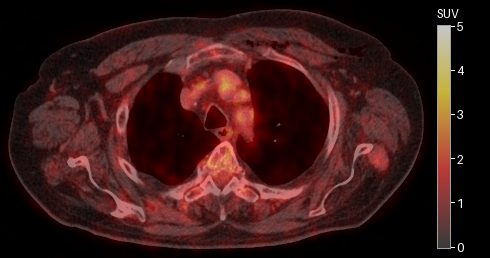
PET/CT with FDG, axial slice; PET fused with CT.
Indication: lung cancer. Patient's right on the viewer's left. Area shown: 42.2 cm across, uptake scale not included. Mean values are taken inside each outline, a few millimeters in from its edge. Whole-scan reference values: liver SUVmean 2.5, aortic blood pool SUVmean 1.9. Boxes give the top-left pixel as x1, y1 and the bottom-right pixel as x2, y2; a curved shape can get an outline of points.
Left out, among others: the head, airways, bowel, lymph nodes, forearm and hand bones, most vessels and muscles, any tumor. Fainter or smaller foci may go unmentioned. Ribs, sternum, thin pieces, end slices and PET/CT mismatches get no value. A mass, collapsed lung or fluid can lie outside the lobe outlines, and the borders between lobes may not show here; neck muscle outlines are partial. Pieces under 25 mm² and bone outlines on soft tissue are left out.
Chest.
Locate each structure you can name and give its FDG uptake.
| Structure | Location | Uptake |
|---|---|---|
| left lower lobe | x1=262 y1=177 x2=293 y2=184 | - |
| left upper lobe | x1=237 y1=61 x2=327 y2=176 | SUVmean about 0.5, well below the liver |
| right upper lobe | x1=128 y1=75 x2=218 y2=182 | SUVmean about 0.4, well below the liver |
| left deep back muscles | x1=227 y1=197 x2=266 y2=219 | SUVmean about 0.9 |
| right deep back muscles | x1=180 y1=195 x2=216 y2=221 | SUVmean about 0.9 |
| left scapula | outline 360,144 370,144 372,147 355,158 352,177 346,183 334,187 327,194 323,201 324,212 310,215 309,213 321,204 325,195 334,186 350,176 354,152 | - |
| right scapula | outline 80,156 88,160 91,177 99,188 140,206 143,216 137,212 123,216 111,214 116,207 113,197 94,185 84,166 68,164 70,158 | SUVmean about 1.2 |
| sternum | outline 213,45 221,45 227,49 234,50 238,52 240,54 240,56 239,57 228,57 227,56 223,56 222,57 211,58 210,57 207,57 205,55 200,53 197,55 194,62 190,66 186,67 186,60 188,57 192,55 199,54 204,49 | - |
| vertebrae (parts of two levels) | x1=203 y1=141 x2=239 y2=173 and x1=185 y1=175 x2=219 y2=201 and x1=222 y1=177 x2=256 y2=201 and x1=220 y1=202 x2=224 y2=219 | SUVmean about 2.0 |
| right ribs | x1=116 y1=103 x2=127 y2=133 and x1=119 y1=158 x2=142 y2=184 and x1=188 y1=169 x2=202 y2=185 and x1=167 y1=186 x2=184 y2=197 | - |
| left ribs | x1=273 y1=51 x2=310 y2=77 and x1=325 y1=100 x2=338 y2=157 and x1=255 y1=185 x2=301 y2=197 | - |